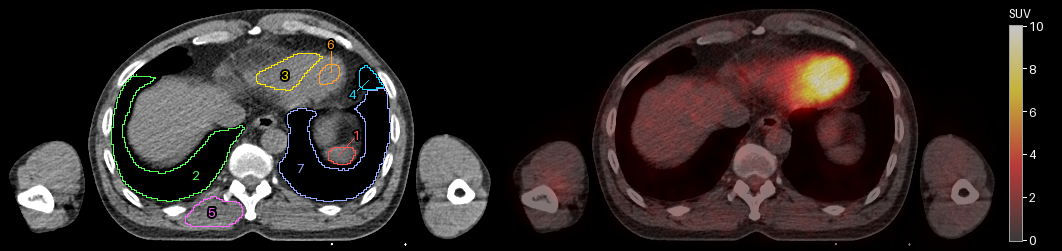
18F-FDG PET/CT, axial slice; left: CT; right: fused PET/CT.
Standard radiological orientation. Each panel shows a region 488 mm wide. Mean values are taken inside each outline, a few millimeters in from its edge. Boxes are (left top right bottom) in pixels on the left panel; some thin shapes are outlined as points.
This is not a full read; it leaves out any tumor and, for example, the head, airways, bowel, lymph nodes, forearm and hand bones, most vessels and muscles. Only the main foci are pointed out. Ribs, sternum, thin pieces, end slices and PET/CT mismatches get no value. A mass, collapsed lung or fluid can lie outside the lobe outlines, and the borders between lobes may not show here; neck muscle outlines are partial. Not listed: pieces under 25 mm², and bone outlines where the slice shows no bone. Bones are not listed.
Lower chest and upper abdomen.
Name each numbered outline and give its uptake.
1: spleen
2: right lower lobe, SUVmean 0.4, well below the liver
3: right ventricle, SUVmean 4.6, well above the liver
4: left upper lobe
5: right deep back muscles, SUVmean 0.8
6: left ventricle
7: left lower lobe, SUVmean 0.4, well below the liver
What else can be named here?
Liver: (126 76 229 166); SUVmean 1.3
Right middle lobe: (134 48 187 76)
Stomach: (316 117 339 146)
Myocardium: (290 57 346 104); peak SUV 9.6 in this picture
Aorta: (260 128 287 153); SUVmean 0.9, below the liver
Inferior vena cava: (214 104 244 126); SUVmean 0.7, below the liver
Left deep back muscles: (257 196 313 227); SUVmean 0.7